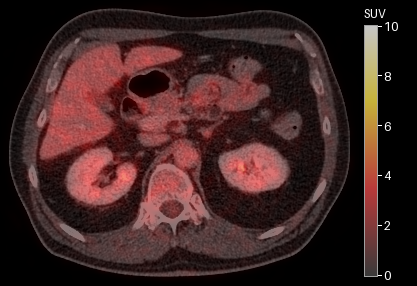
FDG PET/CT, axial slice; PET fused with CT.
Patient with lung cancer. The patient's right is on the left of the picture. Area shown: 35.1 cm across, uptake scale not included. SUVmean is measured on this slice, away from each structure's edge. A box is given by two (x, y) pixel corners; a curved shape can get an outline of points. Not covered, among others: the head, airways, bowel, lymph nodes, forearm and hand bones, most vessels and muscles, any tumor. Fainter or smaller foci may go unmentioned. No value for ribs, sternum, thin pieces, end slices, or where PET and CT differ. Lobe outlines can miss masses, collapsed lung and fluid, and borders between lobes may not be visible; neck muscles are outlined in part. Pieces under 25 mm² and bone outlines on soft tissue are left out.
Abdominal level.
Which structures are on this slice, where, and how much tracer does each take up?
Structures:
Left adrenal: (199, 121)-(220, 137)
Gallbladder: (85, 91)-(112, 110); mean SUV 2.1
Left kidney: (218, 142)-(288, 192); mean SUV 2.3
Right kidney: (65, 147)-(135, 204); mean SUV 2.7
Liver: outline (105, 44) (118, 45) (122, 64) (132, 48) (145, 45) (174, 48) (180, 51) (180, 57) (142, 67) (134, 74) (124, 72) (103, 92) (88, 90) (84, 98) (111, 119) (111, 130) (97, 140) (76, 144) (54, 157) (41, 158) (39, 150) (65, 73) (82, 54); mean SUV 2.4
Pancreas: (147, 91)-(183, 114); mean SUV 1.9
Stomach with its contents: (127, 68)-(174, 101); mean SUV 0.6
Aorta: (173, 145)-(197, 166); mean SUV 2.6
IVC: (139, 133)-(166, 144)
Portal or splenic vein: (139, 113)-(188, 130); mean SUV 2.1
Left paraspinal muscles: (179, 224)-(254, 255); mean SUV 0.7
Right paraspinal muscles: (99, 227)-(169, 258); mean SUV 0.8
Vertebra: (145, 164)-(200, 232); mean SUV 2.3
Right ribs: (47, 78)-(55, 90) and (38, 108)-(44, 124) and (28, 165)-(37, 186) and (132, 203)-(147, 228) and (59, 224)-(83, 240)
Left ribs: (313, 79)-(323, 92) and (324, 116)-(329, 132) and (313, 179)-(326, 200) and (192, 195)-(211, 218) and (261, 227)-(283, 237)